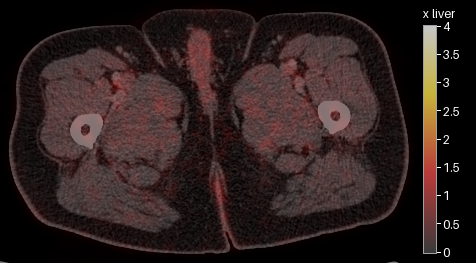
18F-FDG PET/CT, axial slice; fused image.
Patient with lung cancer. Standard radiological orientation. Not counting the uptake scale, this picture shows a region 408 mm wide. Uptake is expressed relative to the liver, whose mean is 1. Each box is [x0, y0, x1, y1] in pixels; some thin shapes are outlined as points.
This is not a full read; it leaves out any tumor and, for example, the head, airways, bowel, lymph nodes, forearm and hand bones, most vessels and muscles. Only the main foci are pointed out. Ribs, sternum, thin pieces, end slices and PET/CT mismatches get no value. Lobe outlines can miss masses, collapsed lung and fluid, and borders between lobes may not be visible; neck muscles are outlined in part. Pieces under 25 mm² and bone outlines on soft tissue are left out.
Upper thighs.
Structures:
- Left gluteus maximus: [281, 150, 370, 212]; mean uptake 0.2 times the liver's
- Right gluteus maximus: [63, 167, 171, 227]; mean uptake 0.2 times the liver's
- Left femur: [318, 100, 350, 132]; mean uptake 0.3 times the liver's
- Right femur: [70, 113, 102, 147]; mean uptake 0.3 times the liver's